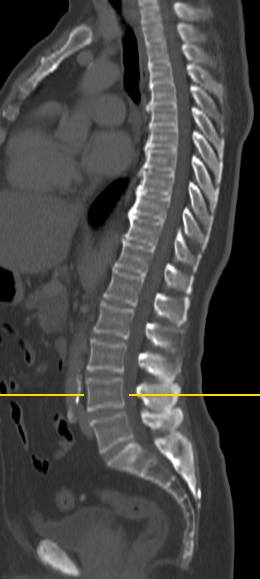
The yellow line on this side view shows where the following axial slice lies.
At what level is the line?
The line runs through the body of L4.
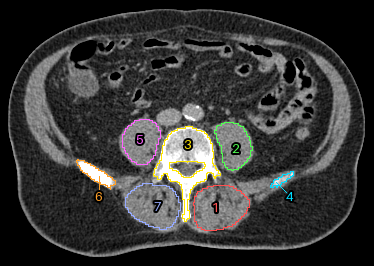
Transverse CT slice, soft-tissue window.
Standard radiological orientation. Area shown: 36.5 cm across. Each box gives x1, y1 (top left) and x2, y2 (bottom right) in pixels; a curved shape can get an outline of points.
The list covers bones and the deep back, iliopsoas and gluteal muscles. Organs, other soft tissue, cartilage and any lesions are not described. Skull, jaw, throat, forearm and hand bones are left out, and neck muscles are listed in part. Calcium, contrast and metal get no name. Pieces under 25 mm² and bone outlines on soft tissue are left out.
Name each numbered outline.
1: left deep back muscles
2: left psoas
3: L4 vertebra
4: left ilium
5: right psoas
6: right ilium
7: right deep back muscles